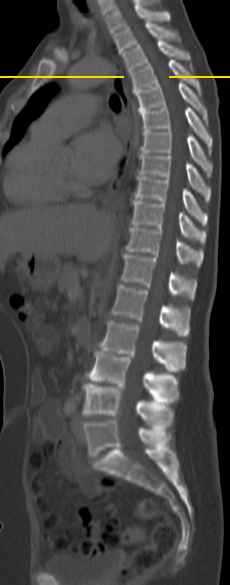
Sagittal CT along the spine; the yellow line, broken over the vertebra, marks the level of the next picture.
The line runs through the body of T4.
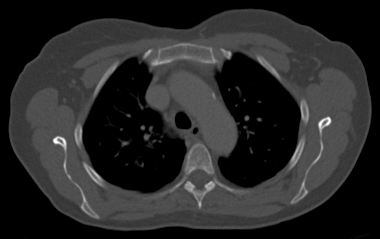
Transverse CT slice, bone window.
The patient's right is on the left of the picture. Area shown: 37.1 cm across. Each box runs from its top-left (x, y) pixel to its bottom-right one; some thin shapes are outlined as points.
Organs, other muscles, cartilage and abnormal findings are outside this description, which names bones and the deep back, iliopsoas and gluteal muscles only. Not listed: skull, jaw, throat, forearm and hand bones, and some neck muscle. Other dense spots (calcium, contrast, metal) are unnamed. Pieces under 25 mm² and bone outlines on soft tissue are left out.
[{"structure": "T4 vertebra", "location": "(185, 144) to (213, 174) and (185, 186) to (213, 206)"}, {"structure": "part of T5", "location": "(205, 181) to (213, 188) and (185, 181) to (193, 188)"}, {"structure": "left 1st rib", "location": "(222, 49) to (230, 58)"}, {"structure": "left 2nd rib", "location": "(257, 58) to (280, 80)"}, {"structure": "left 3rd rib", "location": "(301, 101) to (307, 123)"}, {"structure": "left 4th rib", "location": "(288, 139) to (303, 169)"}, {"structure": "left 5th rib", "location": "(214, 175) to (239, 193)"}, {"structure": "right 2nd rib", "location": "(93, 64) to (116, 98)"}, {"structure": "right 3rd rib", "location": "(74, 125) to (81, 148)"}, {"structure": "right 4th rib", "location": "(84, 162) to (104, 186)"}, {"structure": "right 5th rib", "location": "(162, 176) to (184, 194)"}, {"structure": "sternum", "location": "(157, 42) to (213, 63)"}, {"structure": "left scapula", "location": "outline (327, 116) (331, 121) (322, 131) (323, 148) (320, 157) (309, 169) (305, 179) (307, 192) (300, 199) (292, 202) (307, 169) (319, 153) (318, 122)"}, {"structure": "right scapula", "location": "outline (58, 135) (66, 140) (67, 172) (81, 188) (97, 217) (88, 214) (81, 207) (81, 193) (63, 167) (64, 151) (60, 145) (53, 142) (53, 138)"}, {"structure": "left deep back muscles", "location": "(205, 190) to (233, 208)"}, {"structure": "right deep back muscles", "location": "(165, 192) to (195, 209)"}]